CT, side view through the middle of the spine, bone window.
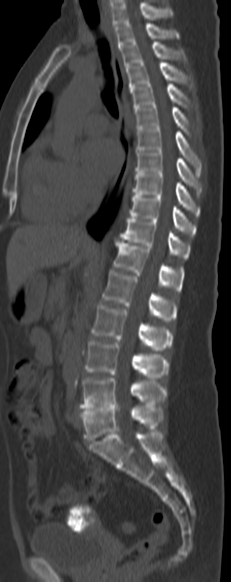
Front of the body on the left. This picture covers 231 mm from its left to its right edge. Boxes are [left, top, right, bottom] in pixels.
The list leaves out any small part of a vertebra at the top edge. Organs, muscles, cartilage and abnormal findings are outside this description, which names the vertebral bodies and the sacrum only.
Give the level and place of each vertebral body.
The T1 vertebra is at [112, 6, 128, 23]. T2: [116, 25, 133, 42]. T3 at [121, 45, 140, 64]. T4: [127, 66, 148, 84]. The T5 vertebra is at [131, 87, 154, 104]. T6: [135, 108, 157, 128]. T7: [137, 129, 161, 149]. T8 at [137, 153, 161, 171]. T9: [135, 175, 162, 194]. T10 at [133, 198, 160, 218]. The T11 vertebra is at [124, 221, 155, 244]. The T12 vertebra is at [114, 243, 146, 270]. L1: [104, 273, 135, 302]. The L2 vertebra is at [93, 306, 125, 335]. The L3 vertebra is at [86, 342, 118, 371]. The L4 vertebra is at [83, 378, 115, 407]. The L5 vertebra is at [83, 408, 115, 437]. Sacrum and coccyx: [89, 429, 194, 566].